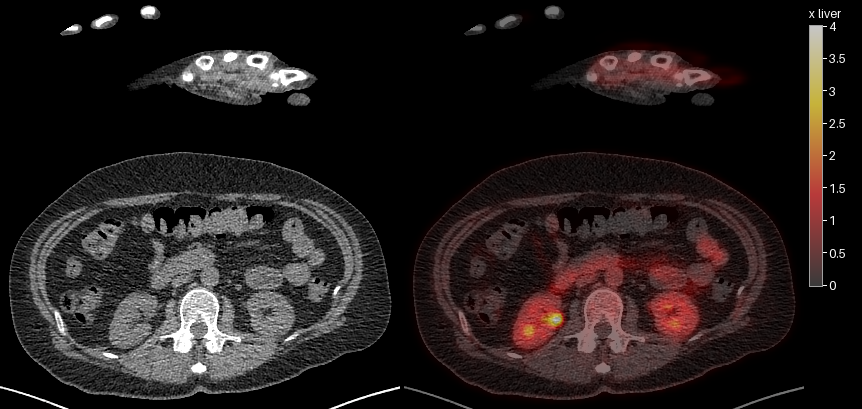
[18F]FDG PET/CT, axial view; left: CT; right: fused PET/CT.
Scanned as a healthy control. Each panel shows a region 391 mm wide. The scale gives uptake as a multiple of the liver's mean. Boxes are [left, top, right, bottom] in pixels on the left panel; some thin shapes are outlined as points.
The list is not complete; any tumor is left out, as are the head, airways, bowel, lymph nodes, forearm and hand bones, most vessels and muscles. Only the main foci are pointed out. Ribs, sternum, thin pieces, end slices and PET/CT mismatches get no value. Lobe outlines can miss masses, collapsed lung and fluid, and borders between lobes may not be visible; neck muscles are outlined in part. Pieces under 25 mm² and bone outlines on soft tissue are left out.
Abdomen.
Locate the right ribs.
At [55, 310, 63, 331] and [103, 352, 117, 357].
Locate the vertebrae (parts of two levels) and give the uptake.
Outline 197,289 208,290 216,296 219,306 216,328 239,340 226,339 217,351 214,343 204,337 209,327 203,320 190,324 188,331 193,336 183,341 182,349 174,349 173,337 161,337 181,328 181,301 186,293 and [184, 340, 191, 351] and [206, 341, 213, 351] and [192, 363, 205, 371]; about 0.7 x liver.
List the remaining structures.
Left rib: [286, 333, 297, 340]
Left psoas muscle: [221, 298, 233, 328]
Right paraspinal muscles: [126, 346, 191, 382]; about 0.2 x liver
Aorta: [199, 268, 218, 288]; about 0.7 x liver
Left paraspinal muscles: [209, 343, 266, 377]; about 0.2 x liver
Left kidney: [247, 292, 295, 336]; about 1.2 x liver
IVC: [172, 275, 189, 287]
Right kidney: [109, 294, 155, 348]; about 1.3 x liver
Right psoas muscle: [164, 301, 176, 331]
On PET there is increased uptake at [121, 326, 129, 334] and [139, 313, 158, 326], in or next to the right kidney (highest among them: peak above the display maximum of 4 x liver).